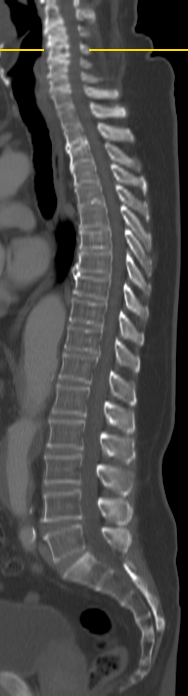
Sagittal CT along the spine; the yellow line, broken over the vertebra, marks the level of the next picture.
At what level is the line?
The line runs through the body of C4.
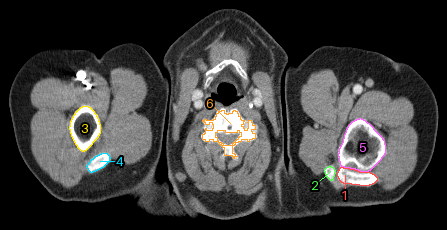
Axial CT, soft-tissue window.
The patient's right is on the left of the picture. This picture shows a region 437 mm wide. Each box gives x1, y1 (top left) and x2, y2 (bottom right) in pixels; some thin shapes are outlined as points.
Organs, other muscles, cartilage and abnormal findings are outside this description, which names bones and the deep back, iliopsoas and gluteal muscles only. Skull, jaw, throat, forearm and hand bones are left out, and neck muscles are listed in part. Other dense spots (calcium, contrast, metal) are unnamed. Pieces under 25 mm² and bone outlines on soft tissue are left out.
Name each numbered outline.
1: left scapula
2: left clavicle
3: right humerus
4: right scapula
5: left humerus
6: C4 vertebra